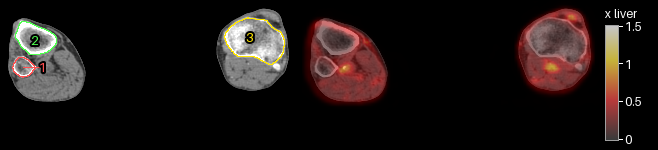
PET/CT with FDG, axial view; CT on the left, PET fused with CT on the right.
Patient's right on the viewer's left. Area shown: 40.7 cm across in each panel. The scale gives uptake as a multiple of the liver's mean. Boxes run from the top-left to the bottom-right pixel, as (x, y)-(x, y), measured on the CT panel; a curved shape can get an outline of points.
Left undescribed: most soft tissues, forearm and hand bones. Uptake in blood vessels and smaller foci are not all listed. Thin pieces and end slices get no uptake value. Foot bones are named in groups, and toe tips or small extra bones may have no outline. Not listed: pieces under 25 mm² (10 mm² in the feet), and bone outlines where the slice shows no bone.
At or near the knees.
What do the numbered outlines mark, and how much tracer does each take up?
1: right fibula, mean uptake 0.1 times the liver's
2: right tibia, mean uptake 0.1 times the liver's
3: left tibia, mean uptake 0.1 times the liver's
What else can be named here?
Left fibula: (272, 63)-(279, 69)